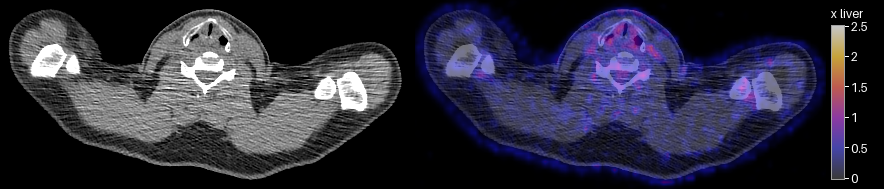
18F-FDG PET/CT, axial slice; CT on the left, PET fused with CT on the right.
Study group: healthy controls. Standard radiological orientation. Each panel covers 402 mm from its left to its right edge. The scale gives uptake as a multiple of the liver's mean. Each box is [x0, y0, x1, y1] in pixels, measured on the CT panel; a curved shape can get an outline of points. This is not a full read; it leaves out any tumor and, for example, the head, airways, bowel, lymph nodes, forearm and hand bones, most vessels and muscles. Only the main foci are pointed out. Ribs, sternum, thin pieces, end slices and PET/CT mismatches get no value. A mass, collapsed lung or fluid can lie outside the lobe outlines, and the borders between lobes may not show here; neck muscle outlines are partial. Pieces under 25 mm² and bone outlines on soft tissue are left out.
Middle of the neck.
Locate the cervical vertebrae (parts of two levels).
At [204, 52, 215, 56] and outline 196,58 206,64 221,60 221,69 224,72 235,69 234,76 229,80 222,79 204,94 192,77 184,76 181,72 181,61 191,67 195,65.
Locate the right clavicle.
At [66, 56, 79, 72].
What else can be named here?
Left clavicle: [313, 77, 336, 98]; about 0.7 x liver
Right scapula: [31, 45, 65, 77]; about 0.2 x liver
Left scapula: [336, 72, 365, 111]; about 0.3 x liver